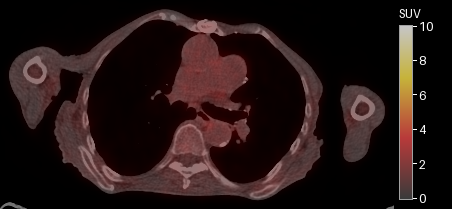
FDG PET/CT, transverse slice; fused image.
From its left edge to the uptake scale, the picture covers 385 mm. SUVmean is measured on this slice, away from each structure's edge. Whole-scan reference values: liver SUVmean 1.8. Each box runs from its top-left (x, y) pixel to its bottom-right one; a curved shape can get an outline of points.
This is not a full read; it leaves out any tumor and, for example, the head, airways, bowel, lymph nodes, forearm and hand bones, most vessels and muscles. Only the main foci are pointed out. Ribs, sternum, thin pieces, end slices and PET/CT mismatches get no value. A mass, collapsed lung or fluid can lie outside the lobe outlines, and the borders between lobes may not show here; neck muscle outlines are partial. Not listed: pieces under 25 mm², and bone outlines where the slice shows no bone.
The slice passes through the chest.
[{"structure": "left lower lobe", "location": "(211, 132) to (288, 182)", "uptake": "SUVmean 0.5, well below the liver"}, {"structure": "right lower lobe", "location": "(91, 104) to (194, 174)", "uptake": "SUVmean 0.3, well below the liver"}, {"structure": "left upper lobe", "location": "(212, 33) to (304, 146)", "uptake": "SUVmean 0.3, well below the liver"}, {"structure": "right upper lobe", "location": "(88, 21) to (193, 123)", "uptake": "SUVmean 0.3, well below the liver"}, {"structure": "aorta", "location": "(182, 36) to (216, 71) and (206, 121) to (230, 146)", "uptake": "SUVmean 1.4, below the liver"}, {"structure": "pulmonary artery", "location": "(174, 56) to (244, 100) and (239, 124) to (248, 135)", "uptake": "SUVmean 1.5, below the liver"}, {"structure": "left deep back muscles", "location": "(192, 175) to (219, 189)", "uptake": "SUVmean 0.8"}, {"structure": "right deep back muscles", "location": "(154, 170) to (181, 186)", "uptake": "SUVmean 0.9"}, {"structure": "left humerus", "location": "(351, 95) to (374, 120)", "uptake": "SUVmean 0.9"}, {"structure": "right humerus", "location": "(23, 56) to (46, 83)", "uptake": "SUVmean 0.9"}, {"structure": "left scapula", "location": "(252, 184) to (277, 197)"}, {"structure": "right scapula", "location": "outline (82, 145) (90, 154) (96, 169) (112, 187) (111, 189) (99, 186) (96, 178) (86, 167) (79, 148)"}, {"structure": "sternum", "location": "(191, 20) to (223, 35)"}, {"structure": "vertebrae (parts of three levels)", "location": "(172, 124) to (204, 156) and (169, 163) to (205, 177) and (195, 163) to (204, 166) and (183, 178) to (188, 188)", "uptake": "SUVmean 1.4"}, {"structure": "right ribs", "location": "(95, 52) to (108, 68) and (83, 90) to (88, 103) and (83, 113) to (88, 126) and (88, 136) to (94, 152) and (157, 154) to (171, 169) and (103, 166) to (122, 180)"}, {"structure": "left ribs", "location": "(258, 29) to (273, 42) and (302, 78) to (307, 92) and (305, 104) to (310, 115) and (302, 123) to (307, 134) and (291, 138) to (299, 152) and (204, 152) to (233, 186) and (263, 163) to (281, 182)"}]